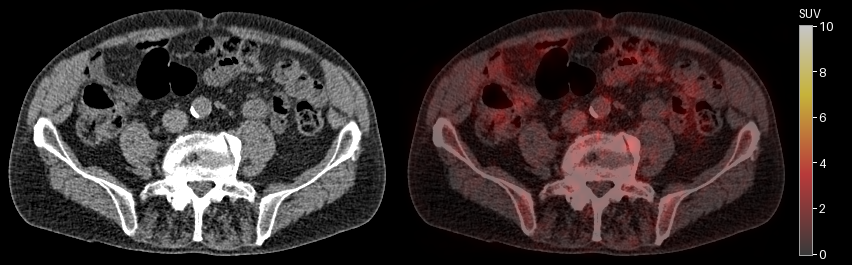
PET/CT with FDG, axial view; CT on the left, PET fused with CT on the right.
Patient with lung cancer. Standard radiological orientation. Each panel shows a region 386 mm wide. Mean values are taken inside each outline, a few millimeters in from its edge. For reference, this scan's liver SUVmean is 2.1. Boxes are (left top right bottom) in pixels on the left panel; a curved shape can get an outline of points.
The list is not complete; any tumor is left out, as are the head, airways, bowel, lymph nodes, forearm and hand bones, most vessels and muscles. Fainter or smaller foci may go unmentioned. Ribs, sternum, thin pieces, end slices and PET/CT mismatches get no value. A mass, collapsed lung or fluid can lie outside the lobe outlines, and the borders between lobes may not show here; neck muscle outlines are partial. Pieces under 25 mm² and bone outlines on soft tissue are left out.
Pelvis.
| Structure | Location | Uptake |
|---|---|---|
| aorta | (191 97 210 117) | mean SUV 1.4, below the liver |
| IVC | (162 109 187 131) | mean SUV 1.6, below the liver |
| left paraspinal muscles | (205 214 252 248) | mean SUV 0.6 |
| right paraspinal muscles | (140 207 192 246) | mean SUV 0.5 |
| left gluteus medius | outline 347,160 353,160 353,179 340,197 289,225 276,226 277,214 285,201 306,191 | mean SUV 0.5 |
| right gluteus medius | outline 42,154 52,155 74,175 99,187 112,201 116,219 110,220 54,188 48,179 | mean SUV 0.5 |
| left psoas muscle | (239 120 273 169) | mean SUV 0.9 |
| left iliacus muscle | (299 140 335 177) | - |
| left iliopsoas muscle | (270 184 278 188) | - |
| right psoas muscle | (120 123 156 169) | mean SUV 0.8 |
| right iliacus muscle | (87 167 115 180) | - |
| left iliac bone | outline 350,121 360,130 353,157 285,197 276,207 269,236 259,245 256,243 260,200 274,192 300,186 323,169 334,154 342,127 | mean SUV 1.2 |
| right iliac bone | outline 40,117 52,121 59,142 77,166 132,195 136,217 132,236 123,230 116,204 101,185 77,173 49,149 36,145 34,124 | mean SUV 1.2 |
| vertebrae (parts of two levels) | (167 134 223 171) and outline 234,164 235,179 253,187 253,199 229,194 221,199 210,197 201,212 199,240 193,239 196,214 190,197 180,197 176,202 173,196 168,200 166,194 144,191 148,184 172,177 179,169 199,166 219,169 and (176 198 189 210) | mean SUV 1.4 |